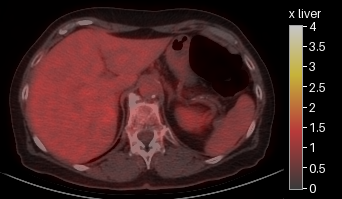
18F-FDG PET/CT, transverse slice; PET fused with CT.
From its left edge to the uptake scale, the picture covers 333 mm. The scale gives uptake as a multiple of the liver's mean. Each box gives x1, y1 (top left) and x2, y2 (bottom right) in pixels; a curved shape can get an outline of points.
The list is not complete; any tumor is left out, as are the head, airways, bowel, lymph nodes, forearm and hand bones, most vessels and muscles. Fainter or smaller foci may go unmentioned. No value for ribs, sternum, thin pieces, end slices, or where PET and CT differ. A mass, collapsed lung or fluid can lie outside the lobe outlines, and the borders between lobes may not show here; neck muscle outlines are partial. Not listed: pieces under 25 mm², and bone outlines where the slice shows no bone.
The slice passes through the abdomen.
Outlined structures:
- Left adrenal: x1=168 y1=87 x2=179 y2=102
- Left kidney: x1=175 y1=107 x2=201 y2=131; about 1.0 x liver
- Liver: x1=27 y1=29 x2=171 y2=161; here 1.0 times the whole liver's mean
- Pancreas: x1=204 y1=94 x2=220 y2=111
- Spleen: x1=204 y1=94 x2=253 y2=155; about 0.7 x liver
- Stomach with its contents: x1=166 y1=35 x2=196 y2=83; about 0.5 x liver
- Aorta: x1=139 y1=75 x2=161 y2=96; about 0.7 x liver
- IVC: x1=116 y1=84 x2=128 y2=91
- Left paraspinal muscles: x1=153 y1=149 x2=199 y2=175; about 0.3 x liver
- Right paraspinal muscles: x1=93 y1=154 x2=142 y2=178; about 0.3 x liver
- Vertebrae (parts of two levels): x1=125 y1=106 x2=164 y2=155 and x1=134 y1=147 x2=158 y2=167; about 0.8 x liver
- Right ribs: x1=32 y1=54 x2=41 y2=65 and x1=22 y1=85 x2=27 y2=99 and x1=33 y1=136 x2=45 y2=151 and x1=73 y1=165 x2=87 y2=170
- Left ribs: x1=245 y1=57 x2=254 y2=69 and x1=256 y1=86 x2=261 y2=98 and x1=247 y1=121 x2=254 y2=136 and x1=164 y1=128 x2=174 y2=143 and x1=205 y1=156 x2=222 y2=162